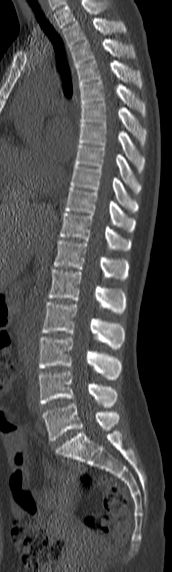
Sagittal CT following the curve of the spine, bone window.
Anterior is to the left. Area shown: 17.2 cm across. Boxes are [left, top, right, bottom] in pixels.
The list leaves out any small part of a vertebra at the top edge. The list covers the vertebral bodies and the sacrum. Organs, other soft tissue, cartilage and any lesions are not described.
The vertebral bodies shown are:
- T1: [55, 9, 72, 23]
- T2: [64, 25, 83, 44]
- T3: [70, 44, 91, 62]
- T4: [77, 63, 99, 81]
- T5: [80, 82, 103, 102]
- T6: [81, 103, 105, 121]
- T7: [80, 124, 106, 142]
- T8: [77, 146, 103, 165]
- T9: [72, 169, 100, 189]
- T10: [66, 190, 95, 212]
- T11: [62, 214, 91, 238]
- T12: [56, 241, 85, 268]
- L1: [50, 271, 80, 297]
- L2: [44, 305, 75, 332]
- L3: [39, 340, 72, 367]
- L4: [39, 373, 73, 400]
- L5: [44, 406, 80, 438]
- Sacrum and coccyx: [56, 431, 144, 559]